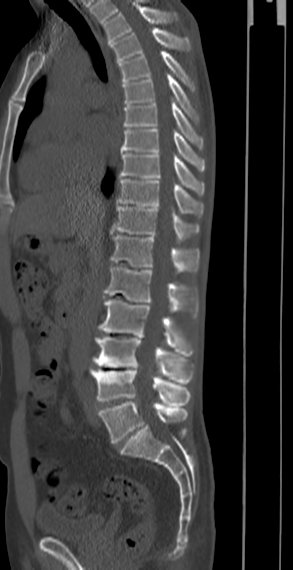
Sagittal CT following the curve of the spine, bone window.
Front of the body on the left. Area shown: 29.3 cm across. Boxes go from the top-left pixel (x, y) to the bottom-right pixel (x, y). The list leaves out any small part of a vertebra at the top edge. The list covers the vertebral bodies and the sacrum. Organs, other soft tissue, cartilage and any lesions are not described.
T2 at (91, 0) to (115, 20) (only partly shown). T3: (104, 17) to (128, 38). T4 at (113, 35) to (140, 58). T5 at (121, 58) to (149, 79). T6 at (125, 80) to (153, 102). T7 at (125, 106) to (155, 126). T8: (124, 129) to (157, 151). The T9 vertebra is at (123, 155) to (158, 177). The T10 vertebra is at (121, 181) to (158, 205). T11 at (118, 206) to (155, 234). T12: (114, 237) to (152, 266). L1 at (109, 267) to (150, 302). L2 at (103, 300) to (148, 334). L3: (99, 338) to (137, 367). L4 at (95, 371) to (134, 400). L5: (101, 401) to (140, 441). Sacrum and coccyx: (120, 425) to (194, 560).